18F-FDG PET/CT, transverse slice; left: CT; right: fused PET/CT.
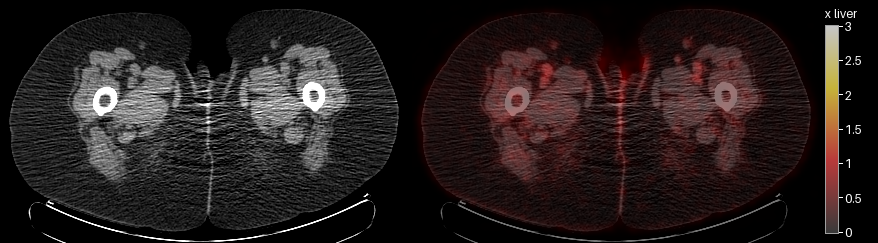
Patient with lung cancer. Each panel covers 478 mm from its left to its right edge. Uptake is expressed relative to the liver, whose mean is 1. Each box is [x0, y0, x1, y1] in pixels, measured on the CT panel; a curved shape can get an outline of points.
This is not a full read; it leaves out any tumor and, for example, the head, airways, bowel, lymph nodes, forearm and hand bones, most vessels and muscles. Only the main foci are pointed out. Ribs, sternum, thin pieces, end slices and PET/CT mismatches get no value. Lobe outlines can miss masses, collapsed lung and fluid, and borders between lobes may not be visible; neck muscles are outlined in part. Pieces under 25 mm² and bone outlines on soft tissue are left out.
Level of the upper thighs, below the pelvic bones.
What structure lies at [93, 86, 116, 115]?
Right femur, mean uptake 0.4 times the liver's.
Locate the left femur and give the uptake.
At [302, 82, 324, 111]; mean uptake 0.3 times the liver's.
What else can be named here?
Right gluteus maximus: [87, 131, 121, 174]; mean uptake 0.3 times the liver's
Left gluteus maximus: [309, 129, 323, 162]